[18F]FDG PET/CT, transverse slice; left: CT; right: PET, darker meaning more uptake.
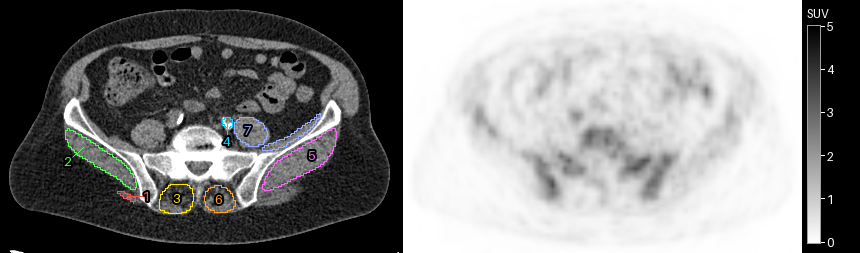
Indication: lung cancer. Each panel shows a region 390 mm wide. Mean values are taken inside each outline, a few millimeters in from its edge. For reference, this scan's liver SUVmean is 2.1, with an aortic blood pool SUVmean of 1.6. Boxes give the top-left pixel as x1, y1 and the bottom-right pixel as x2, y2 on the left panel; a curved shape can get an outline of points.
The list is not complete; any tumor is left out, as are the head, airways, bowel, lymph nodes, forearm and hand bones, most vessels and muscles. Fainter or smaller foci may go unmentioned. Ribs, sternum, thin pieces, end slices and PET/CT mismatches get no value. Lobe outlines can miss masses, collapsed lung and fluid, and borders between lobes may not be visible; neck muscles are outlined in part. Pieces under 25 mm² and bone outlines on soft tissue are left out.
The slice passes through the pelvis.
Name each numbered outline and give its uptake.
1: right gluteus maximus
2: right gluteus medius, SUVmean 0.6
3: right deep back muscles, SUVmean 0.5
4: left iliac artery
5: left gluteus medius, SUVmean 0.8
6: left deep back muscles, SUVmean 0.6
7: left iliopsoas, SUVmean 0.9
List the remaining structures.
Right iliac artery: x1=170 y1=110 x2=183 y2=122
Left iliac vein: x1=213 y1=123 x2=221 y2=129
Right iliac vein: x1=167 y1=119 x2=176 y2=127
Left gluteus maximus: x1=262 y1=185 x2=300 y2=204; SUVmean 0.6
Right psoas: x1=133 y1=120 x2=163 y2=146; SUVmean 0.7
Right iliacus: x1=99 y1=131 x2=138 y2=150
Left ilium: outline 330,99 340,110 340,119 335,126 276,156 259,179 255,201 242,207 236,190 257,156 284,150 309,133 321,119; SUVmean 2.0
Right ilium: outline 73,97 79,100 82,115 99,136 119,150 138,154 156,188 150,207 140,199 139,184 130,165 101,142 65,121 63,113; SUVmean 2.0
Sacrum: x1=144 y1=145 x2=256 y2=181; SUVmean 2.1
Vertebra: x1=173 y1=127 x2=223 y2=147; SUVmean 2.4